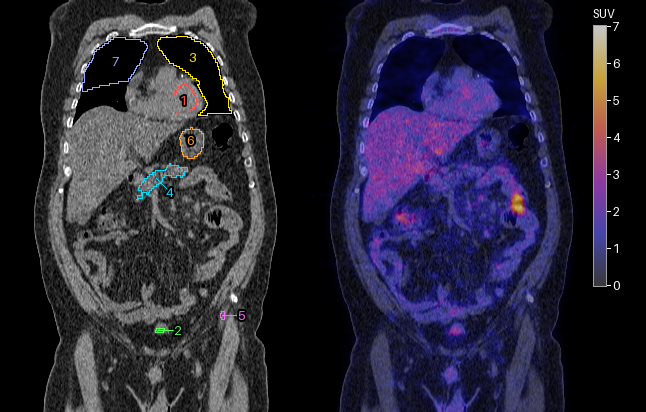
FDG PET/CT, coronal slice; left: CT; right: fused PET/CT.
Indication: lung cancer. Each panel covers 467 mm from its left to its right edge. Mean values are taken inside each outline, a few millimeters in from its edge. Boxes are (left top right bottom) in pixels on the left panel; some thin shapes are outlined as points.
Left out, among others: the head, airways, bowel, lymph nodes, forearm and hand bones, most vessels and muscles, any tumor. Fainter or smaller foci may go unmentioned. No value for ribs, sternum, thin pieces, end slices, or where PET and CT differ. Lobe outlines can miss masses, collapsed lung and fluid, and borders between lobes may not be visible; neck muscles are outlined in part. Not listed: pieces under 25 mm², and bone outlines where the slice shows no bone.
The plane lies in the middle of the trunk.
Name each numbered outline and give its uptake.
1: left ventricle, mean SUV 1.9, below the liver
2: bladder
3: upper lobe of the left lung, mean SUV 0.6, well below the liver
4: pancreas, mean SUV 1.6, below the liver
5: left iliopsoas muscle
6: stomach with its contents, mean SUV 1.4, below the liver
7: upper lobe of the right lung, mean SUV 0.6, well below the liver
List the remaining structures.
Liver: (66 107 182 224); mean SUV 2.3
Middle lobe of the right lung: (75 82 126 119); mean SUV 0.5, well below the liver
Heart muscle: (161 77 203 121); mean SUV 1.9, below the liver
Right atrium: (123 75 143 115); mean SUV 1.6, below the liver
Right ventricle: (143 69 175 121); mean SUV 1.7, below the liver
Pulmonary artery: (160 66 172 70)
Left iliac bone: (232 294 236 301)
Sternum: (134 22 168 36)
Right ribs: (107 32 116 40) and (93 45 97 53) and (82 64 85 72) and (77 82 81 91) and (73 99 76 108) and (68 118 72 126) and (64 142 67 153) and (64 165 68 171)
Left ribs: (187 32 195 38) and (207 43 211 50) and (216 56 221 65) and (223 77 226 85) and (229 94 233 102) and (233 110 238 119) and (242 133 245 141) and (244 157 250 166) and (249 182 253 186)
There is also increased uptake at (215 193 226 212) (SUV up to 6.5 here), outside the named organs.